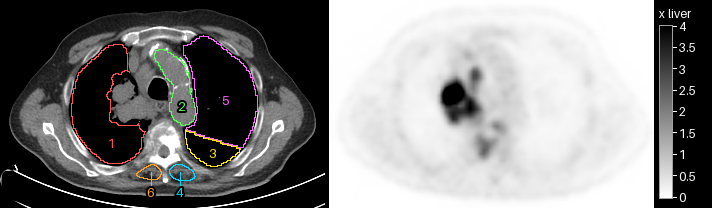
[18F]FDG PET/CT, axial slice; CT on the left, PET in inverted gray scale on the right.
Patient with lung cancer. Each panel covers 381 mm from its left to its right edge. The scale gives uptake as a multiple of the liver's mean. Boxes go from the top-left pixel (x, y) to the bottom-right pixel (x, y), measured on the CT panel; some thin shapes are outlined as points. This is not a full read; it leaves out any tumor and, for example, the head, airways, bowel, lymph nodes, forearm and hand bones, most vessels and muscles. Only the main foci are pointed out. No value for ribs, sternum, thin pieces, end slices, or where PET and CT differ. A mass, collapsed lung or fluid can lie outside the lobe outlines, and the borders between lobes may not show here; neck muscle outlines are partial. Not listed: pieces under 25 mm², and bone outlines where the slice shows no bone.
The slice passes through the chest.
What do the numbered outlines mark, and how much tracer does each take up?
1: right upper lobe, mean uptake 0.2 times the liver's
2: aorta, mean uptake 0.7 times the liver's
3: left lower lobe, mean uptake 0.2 times the liver's
4: left deep back muscles, mean uptake 0.5 times the liver's
5: left upper lobe, mean uptake 0.2 times the liver's
6: right deep back muscles, mean uptake 0.4 times the liver's
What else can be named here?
Left scapula: outline (278, 120) (282, 121) (282, 130) (276, 131) (270, 137) (267, 148) (245, 167) (242, 174) (237, 174) (246, 163) (264, 149) (271, 134) (272, 125)
Right scapula: outline (44, 123) (52, 125) (62, 149) (70, 157) (97, 174) (88, 175) (79, 163) (67, 157) (60, 149) (55, 137) (44, 132)
Sternum: (133, 26) to (185, 44)
Vertebrae (parts of two levels): (151, 122) to (175, 135) and (142, 134) to (179, 167) and (163, 175) to (167, 181)
Right ribs: (84, 50) to (98, 62) and (64, 81) to (72, 103) and (69, 129) to (86, 155) and (101, 166) to (122, 174)
Left ribs: (222, 43) to (237, 54) and (251, 70) to (261, 90) and (254, 110) to (262, 135) and (232, 149) to (248, 166) and (183, 155) to (192, 165)
Increased uptake in the right lung field, in or next to the right upper lobe covers (111, 66) to (154, 124) (peak over 4 x liver, where the scale ends). Focal uptake at the edge of the spine, at (146, 134) to (165, 155): peak uptake 2.5 times the liver's mean. A focus of increased uptake lies in the chest, near the midline, next to the spine and the aorta, at (167, 122) to (175, 129); peak uptake 1.7 times the liver's mean. At the edge of a vertebra, degenerative change or muscle can take up FDG; infection, inflammation or a tumor can look the same.